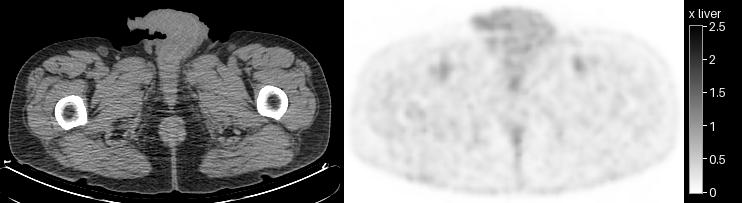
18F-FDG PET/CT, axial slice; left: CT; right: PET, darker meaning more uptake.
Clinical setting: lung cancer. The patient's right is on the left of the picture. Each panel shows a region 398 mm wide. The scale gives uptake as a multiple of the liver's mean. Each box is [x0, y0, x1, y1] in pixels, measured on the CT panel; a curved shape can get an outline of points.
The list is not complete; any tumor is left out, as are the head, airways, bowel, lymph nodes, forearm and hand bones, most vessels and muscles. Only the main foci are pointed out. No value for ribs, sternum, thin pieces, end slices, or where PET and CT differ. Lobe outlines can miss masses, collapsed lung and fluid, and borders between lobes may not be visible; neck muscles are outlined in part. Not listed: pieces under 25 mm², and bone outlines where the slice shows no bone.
Level of the upper thighs, below the pelvic bones.
Left gluteus maximus, [203, 127, 292, 175], mean uptake 0.2 times the liver's. The right gluteus maximus is at [53, 137, 147, 176], mean uptake 0.2 times the liver's. Left femur [257, 85, 287, 119]: mean uptake 0.3 times the liver's. Right femur [55, 95, 88, 129]: mean uptake 0.4 times the liver's.